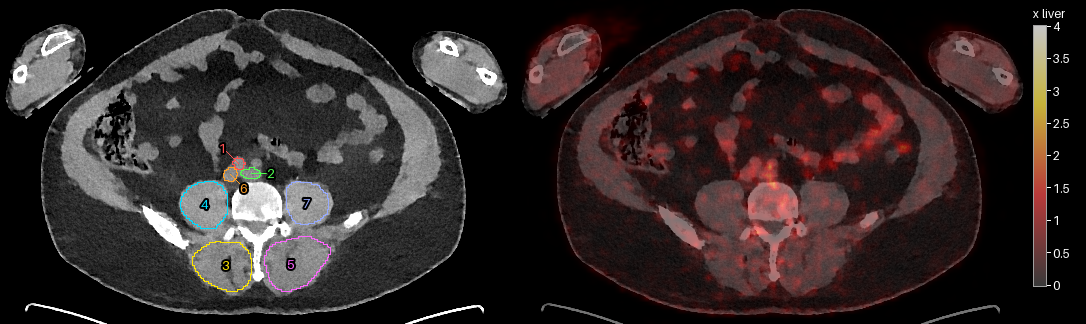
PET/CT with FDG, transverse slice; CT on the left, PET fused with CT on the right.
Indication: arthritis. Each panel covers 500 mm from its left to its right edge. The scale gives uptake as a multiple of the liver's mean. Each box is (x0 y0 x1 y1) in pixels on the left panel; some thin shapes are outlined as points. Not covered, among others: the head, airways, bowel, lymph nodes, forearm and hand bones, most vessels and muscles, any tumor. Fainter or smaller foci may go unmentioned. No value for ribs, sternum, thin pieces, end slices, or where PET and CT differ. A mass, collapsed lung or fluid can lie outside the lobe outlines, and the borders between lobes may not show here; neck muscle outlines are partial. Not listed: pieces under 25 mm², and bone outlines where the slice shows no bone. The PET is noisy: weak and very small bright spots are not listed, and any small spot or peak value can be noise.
Lower abdomen, at the iliac crests.
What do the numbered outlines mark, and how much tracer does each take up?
1: right common iliac artery
2: left common iliac vein
3: right deep back muscles, mean uptake 0.4 times the liver's
4: right psoas, mean uptake 0.3 times the liver's
5: left deep back muscles, mean uptake 0.4 times the liver's
6: right common iliac vein
7: left psoas, mean uptake 0.4 times the liver's
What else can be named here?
Left common iliac artery: (252 159 262 166)
Left ilium: (339 212 363 231)
Right ilium: outline 143,204 174,226 183,239 189,241 188,246 181,249 164,239 144,216 141,211; mean uptake 0.5 times the liver's
Vertebra: (232 183 281 220) and (281 224 289 236) and outline 270,226 275,226 274,233 261,244 258,261 263,277 256,280 253,277 255,249 252,241 242,236 239,227 258,238 and (226 229 232 239); mean uptake 0.8 times the liver's